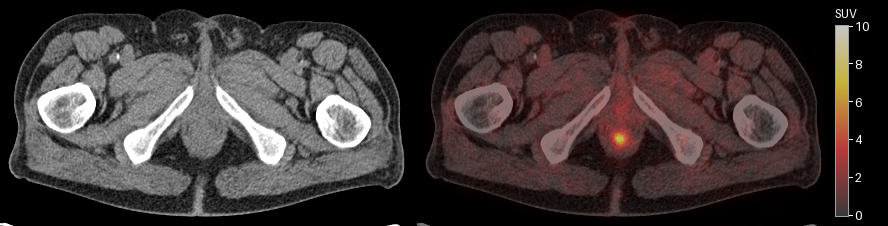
PET/CT with FDG, transverse slice; CT on the left, PET fused with CT on the right.
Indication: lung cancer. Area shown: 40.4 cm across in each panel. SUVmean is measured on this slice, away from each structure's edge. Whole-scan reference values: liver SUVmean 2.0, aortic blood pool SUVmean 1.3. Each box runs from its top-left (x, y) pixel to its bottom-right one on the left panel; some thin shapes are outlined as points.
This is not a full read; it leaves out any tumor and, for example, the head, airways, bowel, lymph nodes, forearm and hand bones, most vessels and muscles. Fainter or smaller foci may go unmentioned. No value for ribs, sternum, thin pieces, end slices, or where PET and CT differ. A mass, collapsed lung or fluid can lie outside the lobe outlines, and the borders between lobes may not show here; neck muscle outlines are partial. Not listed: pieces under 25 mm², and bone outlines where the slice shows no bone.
Pelvic level.
On this slice:
- Left gluteus maximus: (219, 148) to (384, 197); SUVmean 0.6
- Right gluteus maximus: (28, 134) to (184, 193); SUVmean 0.7
- Left iliopsoas: (311, 75) to (332, 96); SUVmean 1.0
- Right iliopsoas: (85, 69) to (104, 87); SUVmean 0.9
- Left inferior pubic (ischiopubic) ramus and ischium: outline (216, 85) (257, 125) (284, 138) (284, 150) (275, 164) (263, 161) (251, 137) (222, 107) (217, 99); SUVmean 0.9
- Right inferior pubic (ischiopubic) ramus and ischium: outline (188, 86) (192, 86) (193, 93) (184, 110) (156, 138) (150, 156) (138, 164) (133, 162) (123, 144) (125, 138) (155, 121); SUVmean 0.9
- Left femur: (316, 95) to (370, 147); SUVmean 0.5
- Right femur: (37, 83) to (95, 133); SUVmean 0.6
Further areas of uptake in the abdomen or pelvis: (196, 132) to (209, 145); peak SUV 7.9 in this picture.